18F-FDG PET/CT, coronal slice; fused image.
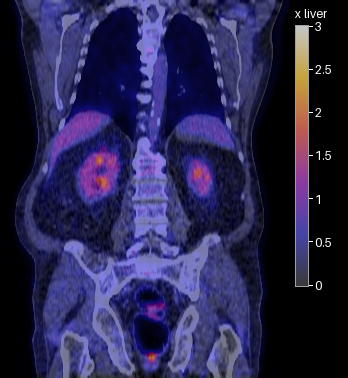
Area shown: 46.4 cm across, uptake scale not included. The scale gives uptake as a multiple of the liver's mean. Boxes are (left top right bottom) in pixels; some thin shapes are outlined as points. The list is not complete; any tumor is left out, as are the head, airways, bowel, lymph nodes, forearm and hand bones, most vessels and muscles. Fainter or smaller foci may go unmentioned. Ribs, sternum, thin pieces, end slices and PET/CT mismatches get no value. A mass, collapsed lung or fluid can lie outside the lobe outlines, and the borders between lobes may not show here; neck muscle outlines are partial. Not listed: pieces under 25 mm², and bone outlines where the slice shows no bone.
The plane lies in the back part of the trunk.
Outlined structures:
Left kidney: (187 159 212 196); mean uptake 1.3 times the liver's
Right kidney: (75 153 118 202); mean uptake 1.2 times the liver's
Liver: outline 77,112 102,112 102,115 108,116 111,121 106,127 95,133 94,136 89,136 88,140 76,143 75,146 69,146 68,149 62,149 55,156 55,161 51,171 49,171 50,156 56,146 57,137 67,122 77,115; mean uptake on this slice 1.0 times the whole liver's mean
Left lower lobe: (164 37 223 133); mean uptake 0.3 times the liver's
Right lower lobe: (70 50 141 140); mean uptake 0.3 times the liver's
Left upper lobe: (166 16 212 65); mean uptake 0.3 times the liver's
Right upper lobe: (83 9 137 74); mean uptake 0.3 times the liver's
Spleen: (176 116 233 149); mean uptake 0.7 times the liver's
Aorta: (147 53 168 140); mean uptake 0.7 times the liver's
Left deep back muscles: (160 0 167 2)
Left gluteus medius: (204 247 246 324); mean uptake 0.3 times the liver's
Right gluteus medius: (44 256 80 333); mean uptake 0.4 times the liver's
Left gluteus minimus: (204 309 216 321)
Right gluteus minimus: (66 281 93 327); mean uptake 0.4 times the liver's
Left psoas: (167 184 187 240); mean uptake 0.3 times the liver's
Right psoas: (113 187 131 249); mean uptake 0.3 times the liver's
Right iliopsoas: (86 256 104 268)
Left ilium: (181 234 219 299); mean uptake 0.5 times the liver's
Left hip bone: (168 306 198 371); mean uptake 0.3 times the liver's
Right ilium, acetabulum and ischium: outline 69,241 77,241 78,244 81,244 86,265 92,272 104,272 108,262 108,268 116,291 116,293 112,293 108,297 108,305 114,312 121,328 123,346 127,358 132,362 134,369 131,374 124,374 114,365 108,352 108,344 93,327 92,316 96,284 93,278 89,277 84,269 78,265 77,259 74,258 72,253 64,249 65,244 68,244; mean uptake 0.4 times the liver's
Sacrum: (109 256 187 290); mean uptake 0.5 times the liver's
Left femur: (207 325 240 377); mean uptake 0.2 times the liver's
Right femur: (61 331 93 377); mean uptake 0.3 times the liver's
Left scapula: outline 220,19 235,19 235,21 236,22 236,27 235,28 235,36 236,37 236,40 237,41 238,52 240,56 240,74 238,78 238,93 239,94 239,99 238,100 238,105 237,106 237,108 235,108 235,106 234,105 234,103 236,102 236,100 237,99 237,81 239,77 239,56 237,52 237,44 236,43 236,41 234,40 234,37 233,36 233,34 231,33 231,31 229,30 229,28 228,27 225,27 225,25 224,24 220,24; mean uptake 0.3 times the liver's
Right scapula: outline 65,12 68,12 69,16 74,16 75,12 77,12 78,18 66,28 61,41 61,58 56,75 56,86 62,108 57,108 55,96 56,56 60,49 62,16 65,15; mean uptake 0.3 times the liver's
Vertebrae (parts of 14 levels): (146 0 158 5) and (131 0 148 8) and (157 0 175 11) and (142 12 162 30) and (141 31 160 43) and (139 44 159 58) and (142 59 154 71) and (146 72 151 77) and (139 141 147 143) and (135 144 158 161) and (134 159 164 177) and (133 181 166 199) and (135 203 167 221) and (135 225 165 240) and (154 237 156 240) and (127 244 142 255) and (160 244 177 255) and (145 253 156 258); mean uptake 0.7 times the liver's
Right ribs: (106 0 132 11) and (138 16 141 18) and (90 22 97 30) and (83 34 88 43) and (81 47 86 55) and (78 59 83 68) and (75 75 80 83) and (70 94 74 102) and (59 119 63 130) and (43 162 46 171)
Left ribs: (167 16 172 18) and (198 19 206 27) and (163 28 165 33) and (208 34 214 43) and (211 47 216 55) and (215 62 219 71) and (217 78 222 86) and (221 94 225 105) and (226 119 230 127) and (239 153 242 161)
Increased uptake in or close to the right kidney lies at (98 159 100 161); peak uptake 2.2 times the liver's mean.